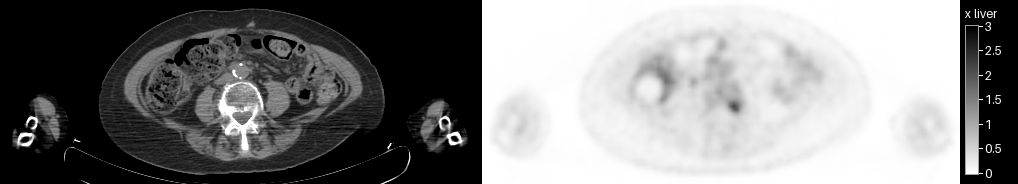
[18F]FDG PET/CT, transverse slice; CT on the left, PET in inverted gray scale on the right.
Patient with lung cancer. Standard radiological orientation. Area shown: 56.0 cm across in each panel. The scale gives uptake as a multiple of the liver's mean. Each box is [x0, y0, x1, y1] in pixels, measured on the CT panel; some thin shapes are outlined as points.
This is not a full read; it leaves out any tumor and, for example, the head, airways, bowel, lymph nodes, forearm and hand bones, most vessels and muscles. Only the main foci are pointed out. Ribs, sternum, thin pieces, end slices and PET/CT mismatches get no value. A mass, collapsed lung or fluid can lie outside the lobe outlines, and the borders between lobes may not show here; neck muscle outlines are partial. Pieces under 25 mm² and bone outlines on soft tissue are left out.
Abdominal level.
[{"structure": "aorta", "location": "[234, 64, 249, 77]"}, {"structure": "inferior vena cava", "location": "[221, 73, 233, 81]"}, {"structure": "left deep back muscles", "location": "[250, 128, 296, 157]", "uptake": "mean uptake 0.3 times the liver's"}, {"structure": "right deep back muscles", "location": "[188, 133, 238, 160]", "uptake": "mean uptake 0.3 times the liver's"}, {"structure": "left psoas", "location": "[267, 83, 287, 115]", "uptake": "mean uptake 0.3 times the liver's"}, {"structure": "right psoas", "location": "[196, 88, 215, 121]", "uptake": "mean uptake 0.4 times the liver's"}, {"structure": "vertebrae (parts of two levels)", "location": "[220, 82, 272, 148] and [228, 126, 239, 134] and [247, 126, 254, 132]", "uptake": "mean uptake 0.9 times the liver's"}]